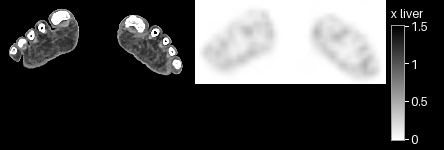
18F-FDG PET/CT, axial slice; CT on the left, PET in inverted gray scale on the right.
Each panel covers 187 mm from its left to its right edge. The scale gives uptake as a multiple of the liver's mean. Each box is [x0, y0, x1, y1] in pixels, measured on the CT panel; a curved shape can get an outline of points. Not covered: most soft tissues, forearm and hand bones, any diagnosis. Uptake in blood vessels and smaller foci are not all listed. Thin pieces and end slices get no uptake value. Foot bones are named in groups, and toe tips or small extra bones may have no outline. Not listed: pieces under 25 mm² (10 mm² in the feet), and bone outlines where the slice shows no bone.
The slice passes through the ankles or feet.
Outlined structures:
Left toe bones: [126, 16, 145, 30] and [152, 27, 160, 36] and [173, 59, 180, 67] and [163, 37, 169, 44] and [169, 48, 174, 55]
Right toe bones: [52, 10, 68, 23] and [28, 30, 34, 40] and [18, 39, 25, 46] and [38, 22, 43, 32]